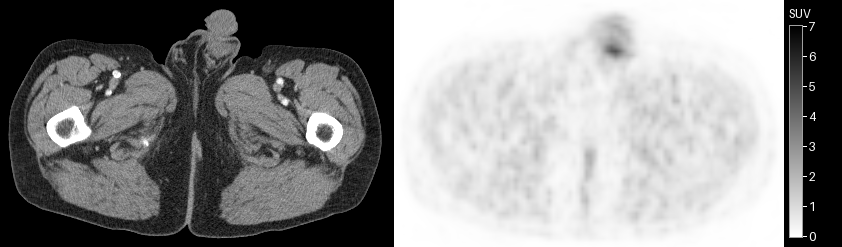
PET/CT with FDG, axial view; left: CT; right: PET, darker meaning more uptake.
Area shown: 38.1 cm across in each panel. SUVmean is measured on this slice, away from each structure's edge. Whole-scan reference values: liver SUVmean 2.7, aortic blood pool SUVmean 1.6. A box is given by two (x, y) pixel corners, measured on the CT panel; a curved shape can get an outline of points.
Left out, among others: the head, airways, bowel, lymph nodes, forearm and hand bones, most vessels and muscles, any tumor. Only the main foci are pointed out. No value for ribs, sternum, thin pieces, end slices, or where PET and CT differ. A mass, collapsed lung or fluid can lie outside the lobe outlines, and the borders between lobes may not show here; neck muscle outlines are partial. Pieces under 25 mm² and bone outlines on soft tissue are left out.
Level of the upper thighs, below the pelvic bones.
The left gluteus maximus is at (223, 163)-(335, 222), mean SUV 0.8. Right gluteus maximus (48, 162)-(156, 216): mean SUV 0.9. Left femur, (306, 112)-(342, 150), mean SUV 0.9. Right femur, (47, 106)-(91, 146), mean SUV 0.8.
There is also increased uptake at (216, 47)-(224, 53) (SUV up to 4.7 here), outside the named organs.